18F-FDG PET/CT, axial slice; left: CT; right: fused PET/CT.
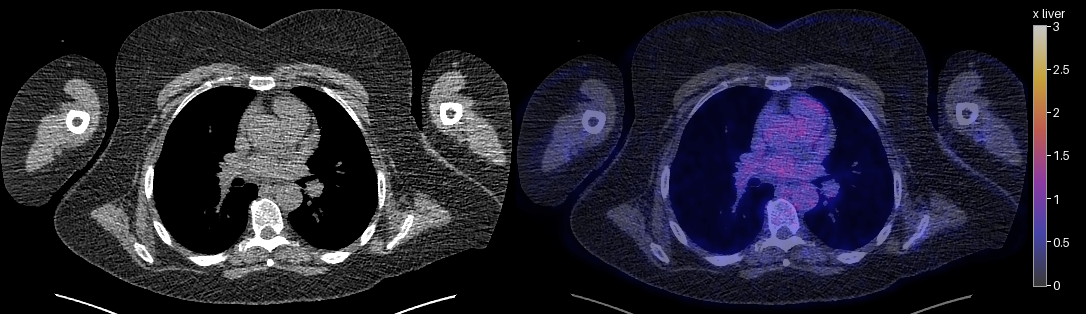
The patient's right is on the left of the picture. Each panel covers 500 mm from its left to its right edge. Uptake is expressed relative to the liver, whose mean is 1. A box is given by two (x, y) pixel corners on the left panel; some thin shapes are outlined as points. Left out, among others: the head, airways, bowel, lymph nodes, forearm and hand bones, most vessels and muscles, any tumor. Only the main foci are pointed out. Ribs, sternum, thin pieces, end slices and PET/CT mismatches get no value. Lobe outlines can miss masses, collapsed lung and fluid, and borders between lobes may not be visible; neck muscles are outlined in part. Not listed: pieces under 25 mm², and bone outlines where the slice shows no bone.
The slice passes through the chest.
Structures:
Lower lobe of the left lung: (288, 196)-(369, 248); about 0.3 x liver
Lower lobe of the right lung: (156, 183)-(257, 253); about 0.3 x liver
Middle lobe of the right lung: (169, 153)-(225, 192)
Upper lobe of the left lung: (292, 88)-(377, 219); about 0.2 x liver
Upper lobe of the right lung: (153, 87)-(254, 202); about 0.2 x liver
Left atrium: (252, 154)-(277, 174); about 0.9 x liver
Right atrium: (240, 114)-(248, 125)
Aorta: (247, 114)-(280, 146) and (276, 185)-(303, 212); about 0.8 x liver
Right ventricular outflow tract where it becomes the main pulmonary artery: (274, 97)-(307, 140); about 0.7 x liver
Pulmonary artery: (223, 169)-(237, 179) and (312, 186)-(320, 194)
Left paraspinal muscles: (275, 248)-(307, 264); about 0.3 x liver
Right paraspinal muscles: (232, 248)-(265, 265); about 0.3 x liver
Left humerus: (440, 102)-(462, 125); about 0.3 x liver
Right humerus: (65, 110)-(89, 133); about 0.3 x liver
Left scapula: (387, 215)-(412, 247)
Right scapula: (136, 244)-(151, 261)
Sternum: (250, 76)-(273, 90)
Vertebrae (parts of two levels): (251, 199)-(282, 233) and (240, 237)-(287, 250) and (268, 259)-(273, 265); about 0.7 x liver
Right ribs: (175, 81)-(210, 114) and (144, 166)-(153, 197) and (154, 221)-(170, 244) and (191, 254)-(226, 265)
Left ribs: (324, 88)-(359, 123) and (378, 172)-(384, 207) and (361, 225)-(374, 244) and (321, 252)-(347, 262)